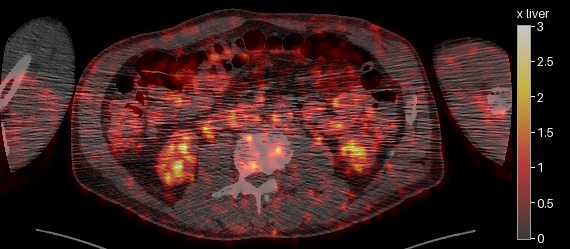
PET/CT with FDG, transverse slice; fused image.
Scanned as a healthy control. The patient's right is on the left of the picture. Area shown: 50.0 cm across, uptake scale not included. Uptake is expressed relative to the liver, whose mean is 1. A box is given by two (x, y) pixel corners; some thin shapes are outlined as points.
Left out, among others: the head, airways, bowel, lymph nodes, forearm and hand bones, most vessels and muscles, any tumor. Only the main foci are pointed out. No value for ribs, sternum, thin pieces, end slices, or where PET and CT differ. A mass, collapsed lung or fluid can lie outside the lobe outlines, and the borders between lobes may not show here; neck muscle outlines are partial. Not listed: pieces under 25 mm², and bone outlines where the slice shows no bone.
Abdominal level.
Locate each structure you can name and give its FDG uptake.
[{"structure": "left kidney", "location": "(338, 133)-(377, 171)", "uptake": "mean uptake 1.3 times the liver's"}, {"structure": "right kidney", "location": "(156, 129)-(197, 185)", "uptake": "mean uptake 1.4 times the liver's"}, {"structure": "aorta", "location": "(272, 106)-(292, 125)", "uptake": "mean uptake 0.7 times the liver's"}, {"structure": "inferior vena cava", "location": "(232, 114)-(258, 127)"}, {"structure": "left deep back muscles", "location": "(264, 189)-(342, 227)", "uptake": "mean uptake 0.2 times the liver's"}, {"structure": "right deep back muscles", "location": "(180, 198)-(256, 230)", "uptake": "mean uptake 0.2 times the liver's"}, {"structure": "left psoas", "location": "(288, 132)-(331, 179)", "uptake": "mean uptake 0.2 times the liver's"}, {"structure": "right psoas", "location": "(198, 135)-(231, 187)", "uptake": "mean uptake 0.2 times the liver's"}, {"structure": "vertebrae (parts of two levels)", "location": "outline (248, 134) (256, 135) (261, 143) (267, 143) (264, 147) (274, 147) (288, 160) (271, 173) (252, 171) (243, 177) (255, 188) (266, 181) (274, 181) (271, 191) (260, 194) (259, 211) (253, 193) (240, 190) (212, 196) (240, 179) (234, 163) (235, 144) and (278, 135)-(287, 142)", "uptake": "mean uptake 0.8 times the liver's"}, {"structure": "left rib", "location": "(406, 95)-(416, 122)"}]
Increased uptake in or close to the left kidney lies at (347, 143)-(361, 154); peak uptake 2.5 times the liver's mean. On PET there is increased uptake at (173, 161)-(181, 173) and (180, 144)-(186, 152), in or next to the right kidney (brightest of these: peak above 3 times the liver's mean, the top of the scale).